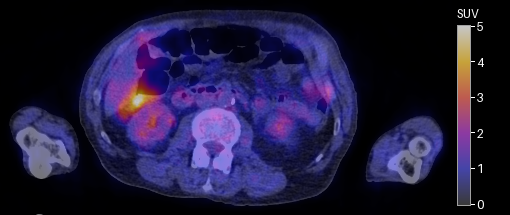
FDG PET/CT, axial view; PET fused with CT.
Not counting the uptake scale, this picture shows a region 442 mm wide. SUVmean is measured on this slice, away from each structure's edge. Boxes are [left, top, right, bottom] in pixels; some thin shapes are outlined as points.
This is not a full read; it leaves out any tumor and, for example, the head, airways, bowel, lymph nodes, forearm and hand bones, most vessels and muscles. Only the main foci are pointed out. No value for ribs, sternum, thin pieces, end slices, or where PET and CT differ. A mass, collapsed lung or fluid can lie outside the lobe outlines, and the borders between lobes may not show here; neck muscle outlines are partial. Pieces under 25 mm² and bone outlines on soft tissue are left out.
Abdomen.
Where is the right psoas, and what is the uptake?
At [172, 117, 189, 147]; SUVmean 0.9.
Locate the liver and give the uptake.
At [104, 52, 137, 114]; SUVmean 1.5.
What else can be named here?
Left deep back muscles: [215, 163, 281, 194]; SUVmean 0.9
Right humerus: [17, 128, 70, 166]; SUVmean 0.3
Right ribs: [95, 95, 100, 102] and [101, 132, 109, 142]
Right kidney: [127, 101, 172, 144]; SUVmean 1.9, above the liver
Right deep back muscles: [141, 158, 203, 191]; SUVmean 0.8
Vertebrae (parts of two levels): [192, 109, 240, 173] and [198, 154, 208, 167] and [213, 155, 223, 170] and [204, 182, 211, 190]; SUVmean 1.4
Left rib: [333, 118, 338, 134]
Aorta: [218, 94, 234, 105]
Left psoas: [241, 121, 251, 151]
Left kidney: [267, 115, 292, 142]; SUVmean 2.0, above the liver
Inferior vena cava: [196, 97, 215, 107]
On PET there is increased uptake at [131, 92, 144, 106], in or next to the right kidney (peak above SUV 5, the top of the scale).